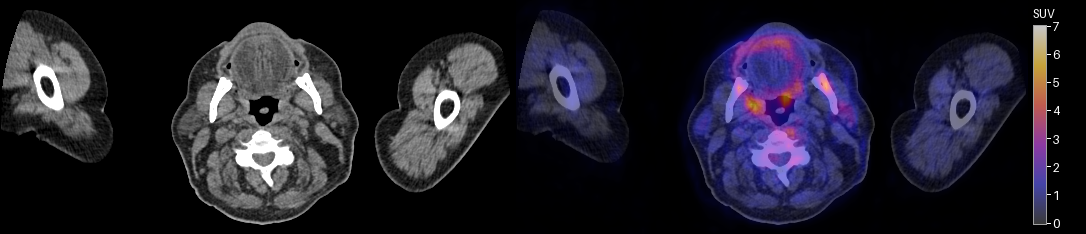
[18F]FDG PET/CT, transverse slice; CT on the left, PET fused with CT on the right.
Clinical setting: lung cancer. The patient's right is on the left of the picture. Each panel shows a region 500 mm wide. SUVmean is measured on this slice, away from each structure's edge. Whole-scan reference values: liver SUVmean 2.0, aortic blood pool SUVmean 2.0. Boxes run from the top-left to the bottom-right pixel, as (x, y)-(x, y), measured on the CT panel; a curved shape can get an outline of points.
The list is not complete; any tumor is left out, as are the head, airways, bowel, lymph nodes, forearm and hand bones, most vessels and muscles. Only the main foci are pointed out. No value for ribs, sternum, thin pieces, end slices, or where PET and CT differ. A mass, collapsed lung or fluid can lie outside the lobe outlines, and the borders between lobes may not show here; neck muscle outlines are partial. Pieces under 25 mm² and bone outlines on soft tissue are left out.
Level of the upper cervical spine.
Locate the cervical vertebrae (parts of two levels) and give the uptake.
At (252, 131)-(270, 141) and outline (271, 139) (280, 140) (277, 147) (287, 148) (293, 156) (293, 161) (288, 164) (281, 162) (270, 171) (271, 185) (259, 169) (238, 164) (235, 158) (238, 153) (235, 150) (248, 149) (243, 143) (253, 140) (260, 148); SUVmean 2.0.
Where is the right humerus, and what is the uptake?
At (34, 63)-(63, 111); SUVmean 0.8.
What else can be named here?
Left humerus: (434, 90)-(459, 129); SUVmean 0.4
There is a focus of increased uptake at the level of the upper neck, right of the midline, in front of the spine (peak SUV 5.8 in this picture), at (220, 83)-(250, 116). There is a focus of increased uptake at the level of the upper neck, near the midline, in front of the spine (peak SUV 5.3 in this picture), at (260, 78)-(285, 108). A focus of increased uptake lies at the level of the upper neck, over 4 cm in front of the spine, left of the midline, at (303, 74)-(315, 93); peak SUV 4.7 in this picture. A focus of increased uptake lies at the level of the upper neck, over 4 cm in front of the spine, at (222, 36)-(276, 58); peak SUV 4.0 in this picture. A focus of increased uptake lies at the level of the upper neck, near the midline, next to the spine, at (268, 127)-(279, 139); peak SUV 3.8 in this picture. At the edge of a vertebra, degenerative change or muscle can take up FDG; infection, inflammation or a tumor can look the same.